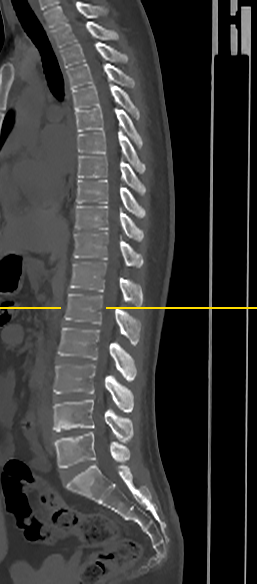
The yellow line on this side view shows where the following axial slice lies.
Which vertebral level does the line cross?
Level: L1.
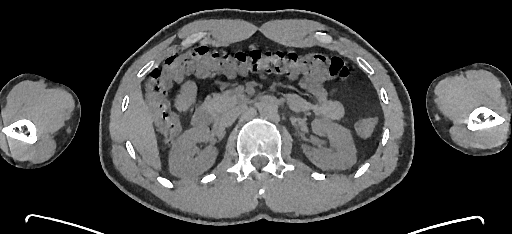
CT, axial slice, soft-tissue window.
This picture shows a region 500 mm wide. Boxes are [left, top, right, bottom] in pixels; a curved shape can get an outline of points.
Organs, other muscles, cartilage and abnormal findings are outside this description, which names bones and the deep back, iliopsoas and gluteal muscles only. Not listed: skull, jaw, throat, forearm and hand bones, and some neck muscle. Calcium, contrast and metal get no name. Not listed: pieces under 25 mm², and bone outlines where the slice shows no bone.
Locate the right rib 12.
At [201, 174, 214, 181].
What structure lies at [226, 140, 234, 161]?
Right psoas muscle.
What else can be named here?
Right rib 11: [158, 177, 173, 187]
Left psoas muscle: [286, 136, 290, 152]
Left rib 8: [357, 57, 373, 73]
L1: [226, 119, 295, 178]
Left rib 9: [381, 88, 387, 103]
Right rib 9: [121, 96, 128, 110]
Left rib 10: [383, 130, 388, 144]
Left rib 12: [312, 173, 324, 180]
Right paraspinal muscles: [178, 177, 256, 213]
Left paraspinal muscles: [269, 171, 350, 209]
Right rib 8: [137, 60, 153, 76]
Right humerus: [3, 119, 37, 143]
Left humerus: [468, 107, 506, 129]
Right rib 10: [126, 142, 134, 158]
Left rib 11: [355, 164, 368, 176]